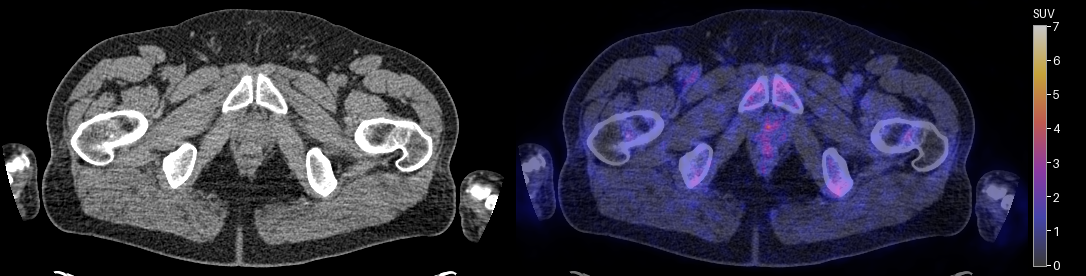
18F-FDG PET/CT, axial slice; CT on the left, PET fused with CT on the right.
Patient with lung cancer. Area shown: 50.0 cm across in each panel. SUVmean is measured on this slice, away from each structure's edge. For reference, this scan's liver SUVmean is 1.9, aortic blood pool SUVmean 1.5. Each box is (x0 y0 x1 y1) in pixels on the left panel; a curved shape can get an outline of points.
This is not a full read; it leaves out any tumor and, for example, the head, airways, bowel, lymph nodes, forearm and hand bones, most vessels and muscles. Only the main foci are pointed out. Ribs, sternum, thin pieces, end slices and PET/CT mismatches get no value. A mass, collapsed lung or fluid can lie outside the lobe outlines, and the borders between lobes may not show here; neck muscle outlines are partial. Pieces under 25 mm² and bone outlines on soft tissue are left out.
Pelvic level.
[{"structure": "left femoral artery", "location": "(338 75 347 85)"}, {"structure": "left gluteus maximus", "location": "(260 175 427 242)", "uptake": "mean SUV 0.6"}, {"structure": "right gluteus maximus", "location": "(78 169 220 239)", "uptake": "mean SUV 0.7"}, {"structure": "left iliopsoas muscle", "location": "(348 91 385 113)", "uptake": "mean SUV 0.8"}, {"structure": "right iliopsoas muscle", "location": "(126 86 157 108)", "uptake": "mean SUV 0.8"}, {"structure": "left ischium", "location": "(306 148 336 196)", "uptake": "mean SUV 1.7"}, {"structure": "left pubis", "location": "(257 74 287 114)", "uptake": "mean SUV 1.9"}, {"structure": "right ischium", "location": "(163 143 196 188)", "uptake": "mean SUV 1.4"}, {"structure": "right pubis", "location": "(223 75 251 113)", "uptake": "mean SUV 2.0"}, {"structure": "left femur", "location": "(355 117 432 167)", "uptake": "mean SUV 0.8"}, {"structure": "right femur", "location": "(71 110 147 165)", "uptake": "mean SUV 0.9"}]